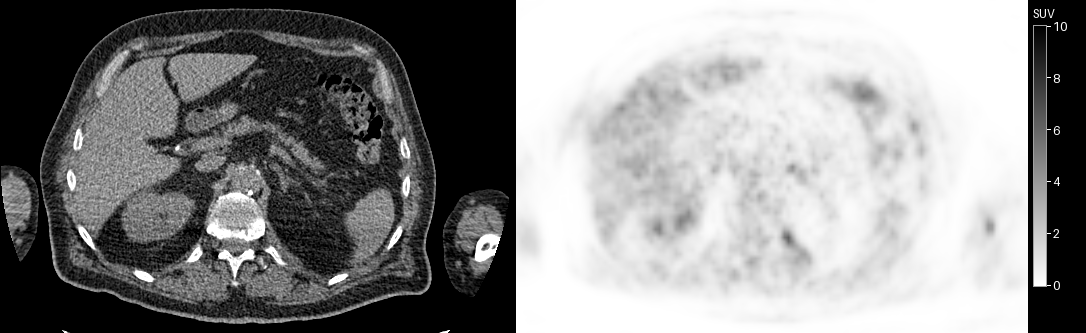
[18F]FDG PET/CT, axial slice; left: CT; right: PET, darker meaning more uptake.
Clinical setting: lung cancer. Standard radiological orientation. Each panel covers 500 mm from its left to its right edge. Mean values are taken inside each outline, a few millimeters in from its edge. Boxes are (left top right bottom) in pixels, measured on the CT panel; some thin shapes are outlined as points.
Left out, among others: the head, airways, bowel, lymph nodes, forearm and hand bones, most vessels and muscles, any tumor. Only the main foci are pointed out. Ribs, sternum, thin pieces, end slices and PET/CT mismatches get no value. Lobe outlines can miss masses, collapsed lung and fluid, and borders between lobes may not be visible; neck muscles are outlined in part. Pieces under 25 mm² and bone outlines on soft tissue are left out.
Abdominal level.
[{"structure": "left adrenal", "location": "(269 163 296 190)"}, {"structure": "right kidney", "location": "(121 189 194 241)", "uptake": "mean SUV 2.7, above the liver"}, {"structure": "liver", "location": "(75 57 179 235) and (167 52 256 101)", "uptake": "mean SUV 2.3"}, {"structure": "pancreas", "location": "outline 243,116 258,123 279,126 288,136 302,142 308,155 317,157 325,165 325,170 315,173 278,139 276,133 265,128 230,138 224,136 223,128", "uptake": "mean SUV 1.0, below the liver"}, {"structure": "spleen", "location": "(346 189 394 261)", "uptake": "mean SUV 1.6, below the liver"}, {"structure": "stomach with its contents", "location": "(195 103 237 122)"}, {"structure": "aorta", "location": "(231 165 262 191)", "uptake": "mean SUV 1.7, below the liver"}, {"structure": "IVC", "location": "(195 154 225 171)", "uptake": "mean SUV 1.8, below the liver"}, {"structure": "portal or splenic vein", "location": "(192 136 228 150) and (271 142 294 165)"}, {"structure": "left paraspinal muscles", "location": "(241 263 316 301)", "uptake": "mean SUV 1.1"}, {"structure": "right paraspinal muscles", "location": "(161 263 228 298)", "uptake": "mean SUV 1.3"}, {"structure": "left humerus", "location": "(475 234 499 261)", "uptake": "mean SUV 0.7"}, {"structure": "vertebrae (parts of two levels)", "location": "(218 192 254 202) and (208 220 263 239) and outline 223,251 227,251 232,257 239,257 244,251 253,253 253,258 243,259 237,266 234,276 236,285 232,282 234,281 234,273 228,260 218,256"}, {"structure": "right ribs", "location": "(75 129 82 148) and (67 169 74 187) and (79 225 93 246) and (186 250 199 261) and (133 270 152 280)"}, {"structure": "left ribs", "location": "(400 138 408 156) and (403 176 408 195) and (389 226 401 246) and (267 247 286 263) and (329 274 346 283)"}]
Increased uptake in or close to the right kidney lies at (138 223 145 233) and (161 211 173 227); highest among them: SUV up to 4.9 here.
Further areas of uptake in the abdomen or pelvis: (340 86 357 99) and (267 232 276 244); brightest of these: SUV up to 6.3 here.